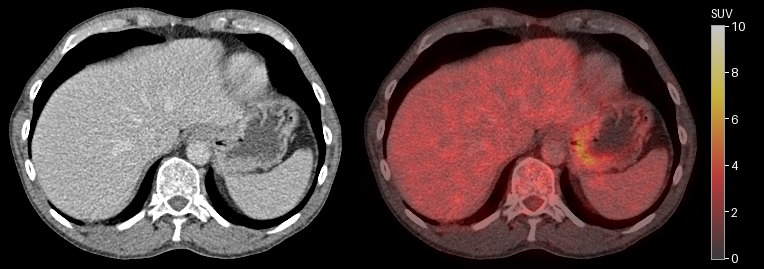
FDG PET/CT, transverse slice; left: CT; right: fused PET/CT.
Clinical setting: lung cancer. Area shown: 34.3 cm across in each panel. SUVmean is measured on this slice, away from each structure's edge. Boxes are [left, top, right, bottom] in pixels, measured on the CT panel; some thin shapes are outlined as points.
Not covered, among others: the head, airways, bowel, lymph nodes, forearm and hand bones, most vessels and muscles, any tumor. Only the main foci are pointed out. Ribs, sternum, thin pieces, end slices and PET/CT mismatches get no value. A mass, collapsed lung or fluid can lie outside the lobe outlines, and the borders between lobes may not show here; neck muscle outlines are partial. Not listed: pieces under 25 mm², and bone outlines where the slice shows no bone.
Level of the lung bases and upper abdomen.
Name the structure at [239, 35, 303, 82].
Left upper lobe, SUVmean 0.2.
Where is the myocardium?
At [241, 60, 269, 96].
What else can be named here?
Right deep back muscles: [104, 220, 172, 248]; SUVmean 0.7
Inferior vena cava: [142, 132, 164, 152]; SUVmean 2.5
Left lower lobe: outline 299,77 308,81 318,103 321,134 325,141 320,169 318,135 309,113 291,94 281,91 273,83 and outline 209,172 224,205 235,214 255,221 275,220 289,214 315,183 308,200 288,219 266,228 252,228 230,222 218,213 205,186; SUVmean 0.3
Right lower lobe: outline 72,64 81,66 49,92 28,140 39,89 56,67 and outline 155,163 157,165 152,173 151,185 143,203 137,213 128,219 122,219 122,212 133,202 145,175 and [70, 215, 101, 219]
Right middle lobe: [58, 29, 158, 66]; SUVmean 0.3
Left ribs: [312, 83, 323, 103] and [322, 126, 331, 142] and [318, 166, 326, 183] and [200, 195, 229, 226] and [273, 214, 300, 231]
Right ribs: [64, 41, 71, 51] and [30, 80, 41, 97] and [22, 120, 29, 139] and [25, 160, 34, 179] and [149, 194, 156, 206] and [50, 209, 69, 226] and [118, 211, 145, 228]
Spleen: [225, 149, 312, 219]; SUVmean 2.2
Vertebrae (parts of two levels): [150, 157, 208, 220] and [173, 220, 183, 240]; SUVmean 2.8
Right ventricle: [224, 53, 251, 76]
Aorta: [185, 141, 209, 165]; SUVmean 1.9
Liver: [32, 38, 243, 215]; SUVmean 2.7
Left deep back muscles: [182, 220, 251, 249]; SUVmean 0.7
There is also increased uptake at [219, 127, 244, 166] (peak SUV 5.4 in this picture).